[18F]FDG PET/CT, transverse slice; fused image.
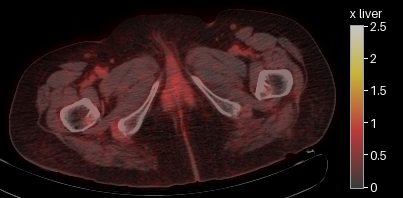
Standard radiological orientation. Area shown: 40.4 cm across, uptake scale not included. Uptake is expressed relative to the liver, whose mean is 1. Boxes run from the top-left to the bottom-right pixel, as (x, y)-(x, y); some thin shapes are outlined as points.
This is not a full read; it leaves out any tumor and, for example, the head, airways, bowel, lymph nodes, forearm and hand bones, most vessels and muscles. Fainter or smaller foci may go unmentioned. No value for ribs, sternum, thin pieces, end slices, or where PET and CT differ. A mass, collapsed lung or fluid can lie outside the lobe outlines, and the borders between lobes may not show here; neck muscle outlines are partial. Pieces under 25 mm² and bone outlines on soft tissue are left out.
Pelvis.
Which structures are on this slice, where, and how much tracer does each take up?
| Structure | Location | Uptake |
|---|---|---|
| left gluteus maximus | (228, 105)-(296, 151) | mean uptake 0.3 times the liver's |
| right gluteus maximus | (67, 137)-(155, 170) | mean uptake 0.3 times the liver's |
| left iliopsoas | (251, 62)-(261, 74) | - |
| right iliopsoas | (82, 86)-(94, 98) | - |
| left inferior pubic (ischiopubic) ramus and ischium | outline (192, 76) (198, 78) (215, 95) (237, 103) (240, 107) (237, 115) (228, 116) (219, 111) (192, 80) | mean uptake 0.2 times the liver's |
| right inferior pubic (ischiopubic) ramus and ischium | outline (156, 82) (158, 85) (155, 93) (137, 130) (124, 135) (118, 127) (119, 121) (143, 104) | mean uptake 0.3 times the liver's |
| left femur | (256, 69)-(293, 98) | mean uptake 0.2 times the liver's |
| right femur | (60, 98)-(98, 131) | mean uptake 0.2 times the liver's |